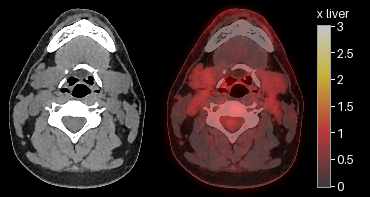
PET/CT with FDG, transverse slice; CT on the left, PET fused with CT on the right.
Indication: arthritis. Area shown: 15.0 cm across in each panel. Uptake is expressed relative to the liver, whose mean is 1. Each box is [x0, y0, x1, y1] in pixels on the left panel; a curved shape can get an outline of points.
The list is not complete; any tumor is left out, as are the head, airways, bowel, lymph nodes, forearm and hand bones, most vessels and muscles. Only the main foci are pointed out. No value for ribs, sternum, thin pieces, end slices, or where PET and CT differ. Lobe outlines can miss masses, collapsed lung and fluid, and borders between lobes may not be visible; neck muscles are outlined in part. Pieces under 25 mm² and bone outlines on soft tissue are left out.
Level of the middle cervical spine.
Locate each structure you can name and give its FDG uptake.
Cervical vertebra: [45, 100, 105, 145]; mean uptake 0.8 times the liver's